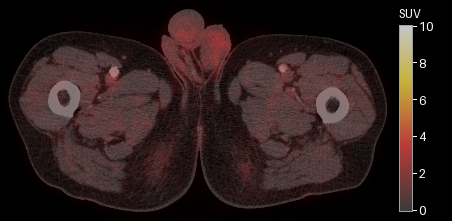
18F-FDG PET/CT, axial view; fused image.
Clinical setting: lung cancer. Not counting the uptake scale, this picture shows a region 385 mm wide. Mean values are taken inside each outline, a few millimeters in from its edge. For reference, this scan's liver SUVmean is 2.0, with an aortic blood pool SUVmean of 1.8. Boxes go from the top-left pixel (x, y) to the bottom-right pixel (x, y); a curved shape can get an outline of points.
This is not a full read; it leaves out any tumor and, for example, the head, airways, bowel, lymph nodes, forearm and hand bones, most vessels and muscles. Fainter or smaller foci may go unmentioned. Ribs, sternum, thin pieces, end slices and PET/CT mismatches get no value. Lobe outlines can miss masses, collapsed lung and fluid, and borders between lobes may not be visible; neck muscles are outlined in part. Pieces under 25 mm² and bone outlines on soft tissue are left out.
Upper thighs.
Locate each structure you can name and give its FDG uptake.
Left gluteus maximus (271, 137) to (338, 183): SUVmean about 0.6. Right gluteus maximus (57, 138) to (121, 185): SUVmean about 0.6. Left femur (316, 87) to (348, 123): SUVmean about 0.5. The right femur is at (48, 80) to (79, 117), SUVmean about 0.5.